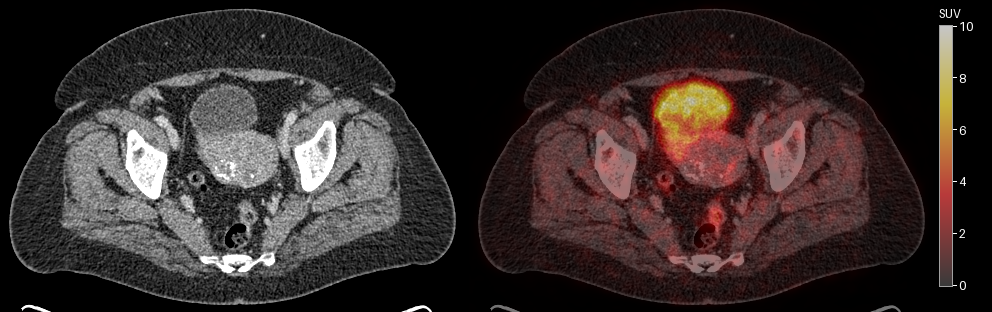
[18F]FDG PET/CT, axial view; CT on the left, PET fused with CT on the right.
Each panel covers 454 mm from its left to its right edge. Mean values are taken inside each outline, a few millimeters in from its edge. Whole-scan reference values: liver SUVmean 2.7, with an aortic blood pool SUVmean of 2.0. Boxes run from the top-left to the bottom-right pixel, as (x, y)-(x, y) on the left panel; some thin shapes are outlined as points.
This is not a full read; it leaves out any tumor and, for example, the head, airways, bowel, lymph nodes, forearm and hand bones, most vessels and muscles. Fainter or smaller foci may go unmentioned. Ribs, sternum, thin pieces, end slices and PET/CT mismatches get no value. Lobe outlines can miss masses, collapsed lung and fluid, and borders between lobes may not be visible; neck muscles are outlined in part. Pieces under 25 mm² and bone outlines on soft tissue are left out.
Pelvic level.
The urinary bladder is at (191, 86)-(256, 134), peak SUV 9.5 in this picture. The left external iliac or femoral artery is at (286, 112)-(297, 125). The right external iliac or femoral artery is at (155, 115)-(168, 126). Left iliac vein: (278, 123)-(288, 157). Right iliac or femoral vein: (166, 124)-(179, 148). The left gluteus maximus is at (278, 203)-(397, 267), SUVmean 0.8. Right gluteus maximus outline (69, 204) (109, 215) (123, 223) (140, 224) (162, 232) (182, 244) (199, 267) (192, 273) (181, 274) (142, 254) (78, 233) (64, 219): SUVmean 0.8. Left gluteus medius, (317, 127)-(392, 210), SUVmean 1.1. Right gluteus medius (66, 140)-(117, 210): SUVmean 1.0. Left gluteus minimus (327, 123)-(359, 183): SUVmean 1.0. Right gluteus minimus (101, 138)-(137, 193): SUVmean 1.0. Left iliopsoas (292, 101)-(345, 142): SUVmean 1.1. Right iliopsoas (116, 112)-(166, 150): SUVmean 1.1. Left ilium (294, 122)-(336, 190): SUVmean 1.4. Right ilium and acetabulum, (125, 130)-(166, 198), SUVmean 1.4. Sacrum (201, 252)-(273, 271): SUVmean 1.0.
Increased uptake in or close to the urinary bladder lies at (184, 81)-(263, 158); peak SUV 9.5 in this picture.